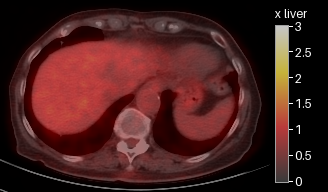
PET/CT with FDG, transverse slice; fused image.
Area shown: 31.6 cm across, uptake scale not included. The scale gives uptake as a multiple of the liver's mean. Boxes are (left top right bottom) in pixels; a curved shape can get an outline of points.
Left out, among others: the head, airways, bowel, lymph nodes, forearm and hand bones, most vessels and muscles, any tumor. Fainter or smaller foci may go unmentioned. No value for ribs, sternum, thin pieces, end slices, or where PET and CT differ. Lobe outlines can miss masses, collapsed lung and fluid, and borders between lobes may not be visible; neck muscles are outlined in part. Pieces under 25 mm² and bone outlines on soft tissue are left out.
Level of the lung bases and upper abdomen.
The liver is at (32 43 145 131), here 1.0 times the whole liver's mean. Lower lobe of the left lung outline 165,90 175,94 170,111 172,126 186,139 202,141 220,135 236,107 234,120 222,138 207,151 198,154 168,151 155,140 153,127 and (226 72 237 98): about 0.3 x liver. The lower lobe of the right lung is at outline 44,49 49,52 36,67 29,94 31,115 44,130 62,136 79,134 93,126 118,100 127,95 132,96 116,114 108,138 94,151 80,154 60,152 45,143 27,120 27,77 32,62, about 0.5 x liver. The middle lobe of the right lung is at outline 80,27 98,29 102,37 78,40 70,44 60,43 52,51 45,48 52,41 65,38. The spleen is at (174 98 231 138), about 0.7 x liver. Stomach with its contents: (178 88 200 111). The heart muscle is at (184 48 219 78). Right ventricle at (165 42 200 66). Aorta (136 89 159 113): about 0.7 x liver. IVC: (113 80 136 97). Left paraspinal muscles, (135 154 175 170), about 0.4 x liver. Right paraspinal muscles (91 153 126 168): about 0.4 x liver. Vertebrae (parts of two levels): outline 127,109 134,109 149,120 148,130 143,137 146,144 144,146 136,146 141,139 138,136 145,130 145,123 134,111 129,111 121,115 and (114 125 137 137) and (118 142 125 146) and (117 146 147 161). The right ribs are at (58 30 64 36) and (28 49 39 62) and (21 80 25 96) and (23 118 33 136) and (64 155 82 161). Left ribs at (213 33 226 47) and (232 60 241 74) and (239 89 243 104) and (228 119 238 136) and (186 154 208 162).